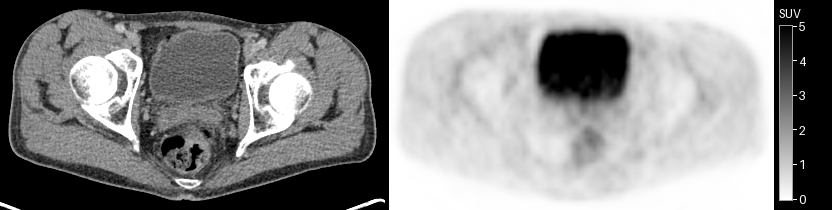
FDG PET/CT, axial slice; left: CT; right: PET, darker meaning more uptake.
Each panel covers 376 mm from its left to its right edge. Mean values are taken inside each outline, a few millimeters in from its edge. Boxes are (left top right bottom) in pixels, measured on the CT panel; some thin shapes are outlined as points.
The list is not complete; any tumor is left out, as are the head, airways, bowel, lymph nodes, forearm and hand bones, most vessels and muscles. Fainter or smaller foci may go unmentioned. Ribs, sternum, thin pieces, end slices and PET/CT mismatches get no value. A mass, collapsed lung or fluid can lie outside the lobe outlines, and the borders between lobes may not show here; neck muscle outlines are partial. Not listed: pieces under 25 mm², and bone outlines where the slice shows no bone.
The slice passes through the pelvis.
Anatomy and uptake:
Urinary bladder: (150 33 238 100); peak above SUV 5, the top of the scale
Left external iliac or femoral artery: (257 39 266 47)
Right external iliac or femoral artery: (115 23 125 31)
Left external iliac or femoral vein: (244 43 259 58)
Right external iliac or femoral vein: (126 31 139 45)
Left gluteus maximus: outline 354,120 359,122 360,134 356,145 348,150 264,168 226,184 217,181 220,171 253,151 300,135 339,128; SUVmean 0.7
Right gluteus maximus: (24 117 163 185); SUVmean 0.7
Left gluteus medius: (321 49 360 128); SUVmean 0.9
Right gluteus medius: (18 51 52 118); SUVmean 0.8
Left gluteus minimus: (304 51 334 121); SUVmean 1.1
Right gluteus minimus: (46 72 79 113); SUVmean 1.1
Left iliopsoas: (262 28 306 61); SUVmean 0.8
Right iliopsoas: (71 14 120 47); SUVmean 1.0
Left hip bone around the acetabulum: (238 60 296 153); SUVmean 0.8
Right hip bone around the acetabulum: (86 49 142 141); SUVmean 0.8
Coccyx or lowest sacrum: (177 179 199 187)
Left femur: (268 72 311 114); SUVmean 0.5
Right femur: (70 53 117 104); SUVmean 0.6